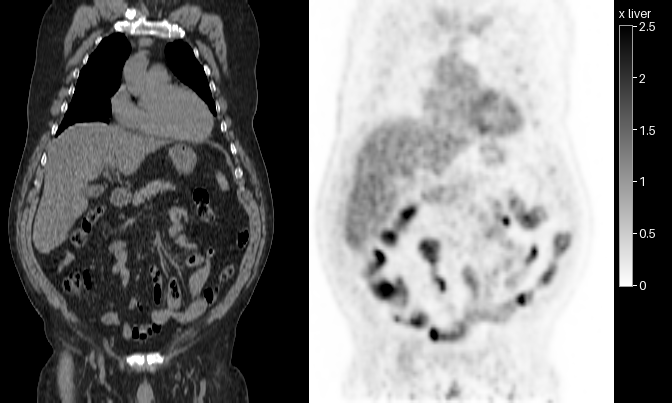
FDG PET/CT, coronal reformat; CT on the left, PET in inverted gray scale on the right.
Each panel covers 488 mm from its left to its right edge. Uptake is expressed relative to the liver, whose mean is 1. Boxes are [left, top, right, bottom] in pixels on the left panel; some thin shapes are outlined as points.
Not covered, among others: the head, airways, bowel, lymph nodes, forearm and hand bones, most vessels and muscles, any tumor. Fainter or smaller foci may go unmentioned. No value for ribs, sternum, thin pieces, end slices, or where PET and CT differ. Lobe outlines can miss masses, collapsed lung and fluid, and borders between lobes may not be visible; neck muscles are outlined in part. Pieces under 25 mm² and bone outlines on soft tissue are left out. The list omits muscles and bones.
The plane lies in the middle of the trunk.
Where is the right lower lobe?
Outline 66,112 67,116 106,116 108,121 75,121 74,124 68,124 60,133 57,133 59,125 64,121.
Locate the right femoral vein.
At [99, 356, 102, 365].
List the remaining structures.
Left ventricle: [169, 97, 207, 136]; mean uptake 0.9 times the liver's
Right middle lobe: [67, 78, 119, 118]; mean uptake 0.2 times the liver's
Portal and splenic vein: [108, 156, 114, 168]
Right ventricle: [136, 106, 162, 136]; mean uptake 0.7 times the liver's
Myocardium: outline 172,87 182,87 183,91 190,91 209,109 213,119 213,127 206,140 197,140 196,143 188,143 187,140 175,140 174,136 163,136 154,124 152,103 161,94 171,91; mean uptake 1.0 times the liver's
Gallbladder: [87, 184, 101, 196]
Junction of the right ventricular outflow tract and the main pulmonary artery: [148, 66, 171, 99]; mean uptake 0.8 times the liver's
Spleen: [216, 172, 228, 190]
Right femoral artery: [90, 353, 93, 361]
Stomach: [169, 144, 195, 174]; mean uptake 0.6 times the liver's
Right upper lobe: [78, 34, 130, 83]; mean uptake 0.2 times the liver's
Right atrium: [109, 84, 138, 130]; mean uptake 0.7 times the liver's
Pancreas: [132, 181, 174, 205]; mean uptake 0.6 times the liver's
Left upper lobe: outline 174,41 182,41 183,44 187,44 192,50 195,61 204,69 211,99 215,103 215,115 212,109 209,108 208,103 193,90 193,87 185,83 184,80 180,80 178,75 172,71 169,59 166,58 165,50 168,44 173,44; mean uptake 0.2 times the liver's
Aorta: [124, 53, 147, 96]; mean uptake 0.8 times the liver's
Liver: [32, 122, 167, 252]; mean uptake on this slice 1.0 times the whole liver's mean
There is increased uptake outside the named organs at [68, 281, 86, 296], [67, 250, 75, 265] and [114, 244, 122, 252] (highest among them: peak above 2.5 times the liver's mean, the top of the scale). Uptake is also increased at [93, 209, 105, 218], [75, 231, 85, 240] and [122, 328, 129, 340] (highest among them: peak above 2.5 times the liver's mean, the top of the scale).